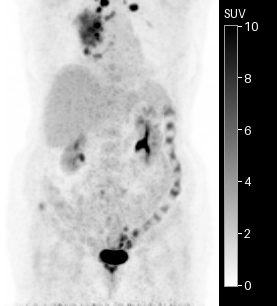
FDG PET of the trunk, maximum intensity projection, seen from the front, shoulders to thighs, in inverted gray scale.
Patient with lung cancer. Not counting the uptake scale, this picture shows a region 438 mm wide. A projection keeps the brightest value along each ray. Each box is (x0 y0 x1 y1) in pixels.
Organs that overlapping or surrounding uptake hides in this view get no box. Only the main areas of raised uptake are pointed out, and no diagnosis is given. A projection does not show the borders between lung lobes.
Visible uptake, head to foot:
Liver: (44 64 133 149); projected value about SUV 2.6
Spleen: (134 80 177 119); projected value about SUV 2.2
Left kidney: (130 107 164 168); peak above SUV 10, the top of the scale
Right kidney: (58 119 92 173); peak SUV 8.6 in this picture
Urinary bladder: (94 235 133 276); peak above SUV 10, the top of the scale
Increased uptake at the levels from the lower neck down to the chest, right of the midline covers (73 0 116 62) (peak above SUV 10, the top of the scale). There is a focus of increased uptake in the lower neck or upper chest, left of the midline (peak above SUV 10, the top of the scale), at (127 2 139 12).
Further increased uptake at (163 107 174 116), (169 188 179 197), (131 229 139 237), (166 122 174 129) and (165 137 173 144) (highest among them: peak SUV 7.6 in this picture) lies outside the named organs, though on this projection it may overlap them. There is also increased uptake at (108 232 128 249) on this projection (peak SUV 9.1 in this picture).